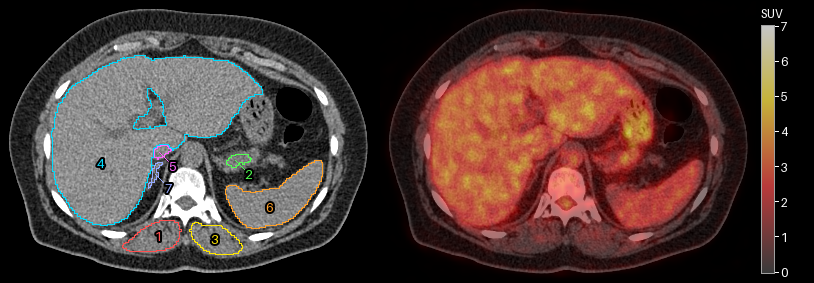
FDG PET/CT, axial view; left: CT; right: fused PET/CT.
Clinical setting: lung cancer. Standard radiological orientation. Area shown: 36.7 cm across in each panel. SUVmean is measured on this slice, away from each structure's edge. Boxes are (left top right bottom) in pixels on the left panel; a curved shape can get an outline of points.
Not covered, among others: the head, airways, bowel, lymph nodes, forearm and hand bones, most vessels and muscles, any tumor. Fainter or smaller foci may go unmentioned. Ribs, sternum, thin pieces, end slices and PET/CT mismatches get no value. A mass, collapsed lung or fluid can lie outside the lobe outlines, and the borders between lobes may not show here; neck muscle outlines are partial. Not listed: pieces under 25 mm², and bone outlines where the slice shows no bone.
Abdominal level.
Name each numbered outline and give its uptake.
1: right deep back muscles, SUVmean about 0.9
2: pancreas
3: left deep back muscles, SUVmean about 1.0
4: liver, SUVmean about 3.2
5: inferior vena cava
6: spleen, SUVmean about 2.5, below the liver
7: right adrenal gland
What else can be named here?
Stomach: (239 95 275 154); SUVmean about 3.7, above the liver
Aorta: (180 145 202 167); SUVmean about 2.6, below the liver
Portal and splenic vein: (142 105 162 127)
Vertebra: (163 168 210 224); SUVmean about 2.7
Right ribs: (55 82 68 97) and (45 135 50 157) and (52 192 71 216) and (154 195 168 216) and (103 231 125 238)
Left ribs: (316 89 327 104) and (331 137 336 154) and (311 189 325 211) and (205 198 220 220) and (249 232 270 239)